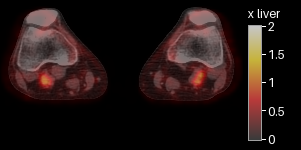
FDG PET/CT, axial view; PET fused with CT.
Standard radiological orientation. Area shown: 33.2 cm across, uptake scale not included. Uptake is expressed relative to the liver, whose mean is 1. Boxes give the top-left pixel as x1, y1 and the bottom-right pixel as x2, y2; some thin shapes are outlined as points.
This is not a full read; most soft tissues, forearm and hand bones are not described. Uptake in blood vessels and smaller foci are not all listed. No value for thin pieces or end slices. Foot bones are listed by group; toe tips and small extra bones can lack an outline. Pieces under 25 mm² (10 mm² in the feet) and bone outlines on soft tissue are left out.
Level of the knees.
[{"structure": "left femur", "location": "x1=168 y1=26 x2=222 y2=67", "uptake": "mean uptake 0.1 times the liver's"}, {"structure": "right femur", "location": "x1=17 y1=27 x2=76 y2=71", "uptake": "mean uptake 0.1 times the liver's"}, {"structure": "left patella", "location": "x1=188 y1=11 x2=215 y2=25", "uptake": "mean uptake 0.2 times the liver's"}, {"structure": "right patella", "location": "x1=27 y1=10 x2=56 y2=26", "uptake": "mean uptake 0.2 times the liver's"}]